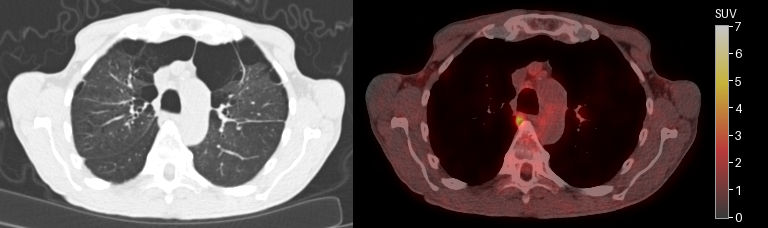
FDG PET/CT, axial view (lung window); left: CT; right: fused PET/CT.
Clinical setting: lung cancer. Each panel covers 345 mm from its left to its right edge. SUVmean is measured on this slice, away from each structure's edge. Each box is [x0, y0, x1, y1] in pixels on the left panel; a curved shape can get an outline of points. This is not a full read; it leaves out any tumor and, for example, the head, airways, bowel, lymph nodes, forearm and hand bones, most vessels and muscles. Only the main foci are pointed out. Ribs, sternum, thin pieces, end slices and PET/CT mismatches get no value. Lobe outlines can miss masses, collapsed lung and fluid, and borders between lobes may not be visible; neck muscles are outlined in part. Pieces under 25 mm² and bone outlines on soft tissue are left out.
The slice passes through the chest.
| Structure | Location | Uptake |
|---|---|---|
| left lower lobe | [188, 119, 286, 187] | SUVmean 0.3 |
| right lower lobe | [84, 128, 156, 183] | SUVmean 0.3 |
| left upper lobe | [211, 43, 288, 139] and [208, 116, 220, 131] | SUVmean 0.4 |
| right upper lobe | [70, 42, 156, 158] | SUVmean 0.3 |
| aorta | [182, 81, 209, 143] | SUVmean 1.4 |
| left deep back muscles | [174, 188, 198, 205] | SUVmean 0.9 |
| right deep back muscles | [136, 188, 164, 203] | SUVmean 0.8 |
| left scapula | outline 306,128 318,130 318,137 310,138 306,142 302,156 276,182 264,199 256,197 270,188 275,179 299,156 | - |
| right scapula | outline 37,117 49,119 53,145 66,164 71,180 80,187 79,189 76,189 70,182 63,165 55,156 48,131 44,127 34,125 | - |
| sternum | [152, 14, 218, 35] | - |
| vertebrae (parts of two levels) | [151, 121, 187, 160] and [139, 160, 201, 193] and [166, 195, 172, 200] | SUVmean 1.9 |
| right ribs | [117, 27, 134, 39] and [82, 57, 95, 73] and [65, 91, 72, 105] and [65, 123, 70, 140] and [71, 155, 81, 168] and [142, 165, 149, 175] and [86, 178, 109, 188] | - |
| left ribs | [274, 63, 287, 80] and [290, 98, 295, 114] and [282, 129, 289, 145] and [263, 160, 275, 173] and [183, 163, 210, 186] and [225, 186, 253, 194] | - |
Focal uptake in the chest, near the midline, next to the spine and the right upper lobe, at [158, 115, 166, 125]: peak SUV 4.8 in this picture. At the edge of a vertebra, degenerative change or muscle can take up FDG; infection, inflammation or a tumor can look the same.